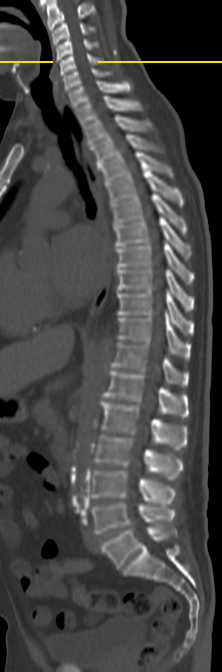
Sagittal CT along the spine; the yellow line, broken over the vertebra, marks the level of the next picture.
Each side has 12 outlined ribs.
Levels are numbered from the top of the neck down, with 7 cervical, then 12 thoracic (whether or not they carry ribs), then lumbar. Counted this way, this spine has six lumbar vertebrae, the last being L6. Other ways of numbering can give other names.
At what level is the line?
The line runs through the body of C5.
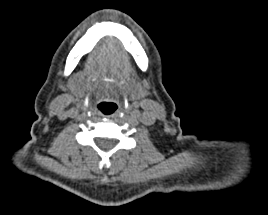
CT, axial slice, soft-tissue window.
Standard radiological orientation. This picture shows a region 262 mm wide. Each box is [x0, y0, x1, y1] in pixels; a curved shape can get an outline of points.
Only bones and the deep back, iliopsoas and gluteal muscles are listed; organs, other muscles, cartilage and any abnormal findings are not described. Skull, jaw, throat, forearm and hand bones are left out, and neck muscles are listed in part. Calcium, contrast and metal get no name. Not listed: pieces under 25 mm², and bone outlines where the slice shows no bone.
[{"structure": "C5 vertebra", "location": "outline 87,121 118,126 126,123 127,128 122,128 120,133 124,135 135,129 127,135 135,145 116,149 107,157 109,166 99,168 102,157 98,150 79,142 76,137 82,131 79,124 87,127"}, {"structure": "left deep back muscles (part)", "location": "[116, 163, 121, 168]"}]